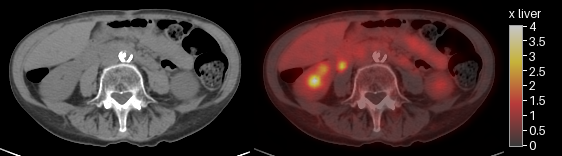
PET/CT with FDG, axial slice; left: CT; right: fused PET/CT.
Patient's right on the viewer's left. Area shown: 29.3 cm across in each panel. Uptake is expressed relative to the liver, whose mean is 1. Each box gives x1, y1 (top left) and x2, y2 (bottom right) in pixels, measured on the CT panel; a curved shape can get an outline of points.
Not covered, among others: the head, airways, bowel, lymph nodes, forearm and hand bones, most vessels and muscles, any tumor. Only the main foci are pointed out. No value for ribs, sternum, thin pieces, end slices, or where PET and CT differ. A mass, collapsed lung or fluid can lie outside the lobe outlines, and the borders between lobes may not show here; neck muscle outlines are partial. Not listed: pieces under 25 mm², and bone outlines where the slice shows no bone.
The slice passes through the abdomen.
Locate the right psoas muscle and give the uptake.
At x1=80 y1=66 x2=96 y2=94; about 0.4 x liver.
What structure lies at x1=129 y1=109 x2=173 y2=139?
Left paraspinal muscles, about 0.4 x liver.
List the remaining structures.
Liver: x1=26 y1=22 x2=89 y2=66; mean uptake on this slice 1.0 times the whole liver's mean
Vertebra: x1=90 y1=65 x2=154 y2=131; about 0.6 x liver
Left kidney: x1=172 y1=72 x2=197 y2=98; about 1.1 x liver
Left psoas muscle: x1=148 y1=67 x2=167 y2=93; about 0.3 x liver
Right paraspinal muscles: x1=71 y1=109 x2=117 y2=138; about 0.4 x liver
Right kidney: x1=39 y1=66 x2=77 y2=98; about 1.8 x liver
Aorta: x1=119 y1=52 x2=129 y2=60
Increased uptake in or close to the right kidney lies at x1=54 y1=66 x2=72 y2=87; peak above the display maximum of 4 x liver.
Further areas of uptake in the abdomen or pelvis: x1=85 y1=62 x2=91 y2=69; up to 3.0 x liver.